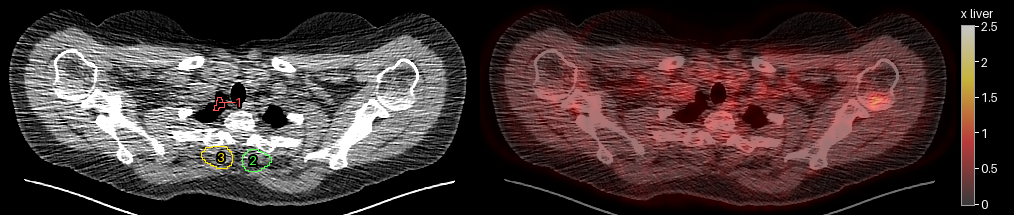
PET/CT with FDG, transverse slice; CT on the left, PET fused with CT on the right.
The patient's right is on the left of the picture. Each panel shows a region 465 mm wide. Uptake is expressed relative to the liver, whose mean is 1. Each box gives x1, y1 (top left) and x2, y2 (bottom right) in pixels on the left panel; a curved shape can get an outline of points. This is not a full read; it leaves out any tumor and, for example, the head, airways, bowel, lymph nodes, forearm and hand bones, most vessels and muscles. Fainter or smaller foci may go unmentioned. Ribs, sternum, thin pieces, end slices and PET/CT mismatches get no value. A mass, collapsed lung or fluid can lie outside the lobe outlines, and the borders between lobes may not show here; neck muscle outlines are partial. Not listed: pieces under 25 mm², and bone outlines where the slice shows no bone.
Level of the thoracic inlet.
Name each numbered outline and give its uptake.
1: right upper lobe
2: left deep back muscles, mean uptake 0.3 times the liver's
3: right deep back muscles, mean uptake 0.3 times the liver's
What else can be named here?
Left upper lobe: x1=266 y1=108 x2=278 y2=118
Left clavicle: x1=271 y1=58 x2=295 y2=72
Right clavicle: x1=177 y1=56 x2=204 y2=70
Left humerus: x1=376 y1=58 x2=418 y2=110; mean uptake 0.5 times the liver's
Right humerus: x1=53 y1=49 x2=98 y2=101; mean uptake 0.3 times the liver's
Left scapula: outline 373,97 389,110 389,114 373,119 371,131 350,148 344,166 332,168 326,159 306,158 311,152 334,150 351,121 351,111; mean uptake 0.4 times the liver's
Right scapula: outline 95,87 104,92 118,90 121,113 142,131 129,127 120,135 132,154 129,163 118,157 116,141 97,125 97,111 80,106 79,101 and x1=149 y1=138 x2=162 y2=152; mean uptake 0.4 times the liver's
Vertebrae (parts of two levels): x1=224 y1=110 x2=254 y2=130 and x1=204 y1=132 x2=232 y2=145 and x1=247 y1=134 x2=272 y2=151; mean uptake 0.6 times the liver's
Right ribs: x1=178 y1=109 x2=191 y2=117 and x1=172 y1=129 x2=217 y2=140
Left ribs: x1=288 y1=114 x2=303 y2=123 and x1=268 y1=137 x2=300 y2=146